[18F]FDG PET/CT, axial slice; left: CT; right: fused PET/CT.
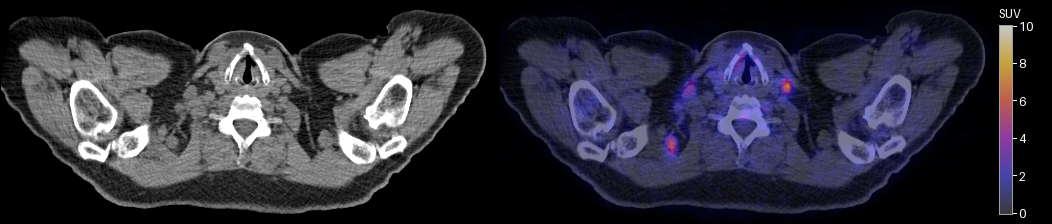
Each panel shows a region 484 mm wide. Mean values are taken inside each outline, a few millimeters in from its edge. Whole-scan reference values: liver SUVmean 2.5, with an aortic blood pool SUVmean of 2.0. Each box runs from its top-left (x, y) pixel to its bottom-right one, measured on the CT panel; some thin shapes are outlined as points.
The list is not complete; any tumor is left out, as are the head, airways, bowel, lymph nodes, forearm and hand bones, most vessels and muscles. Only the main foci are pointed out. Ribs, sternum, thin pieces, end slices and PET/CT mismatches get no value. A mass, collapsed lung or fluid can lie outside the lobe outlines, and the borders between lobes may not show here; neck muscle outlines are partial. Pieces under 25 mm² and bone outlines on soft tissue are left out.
Level of the lower cervical spine.
The left deep back muscles (part) are at (251, 139) to (280, 170), SUVmean 0.9. Right deep back muscles (part) (204, 134) to (233, 166): SUVmean 0.9. The left clavicle is at (338, 130) to (375, 162), SUVmean 0.9. Right clavicle (113, 124) to (149, 156): SUVmean 0.8. Left humerus (365, 74) to (411, 130): SUVmean 1.0. Right humerus, (70, 79) to (116, 140), SUVmean 1.2. The left scapula is at (375, 131) to (405, 158), SUVmean 1.1. Right scapula, (79, 138) to (112, 161), SUVmean 0.9. The cervical vertebrae (parts of two levels) are at (236, 99) to (257, 104) and outline (231, 107) (238, 111) (259, 108) (264, 119) (277, 117) (280, 121) (269, 122) (270, 133) (255, 136) (247, 149) (240, 152) (234, 136) (220, 130) (220, 120) (211, 116) (227, 117).
A focus of increased uptake lies in the lower neck, far left of the midline, at (283, 79) to (292, 92); peak SUV 7.3 in this picture. Focal uptake in the lower neck, far right of the midline, at (168, 137) to (176, 153): peak SUV 6.2 in this picture. A focus of increased uptake lies in the lower neck, far right of the midline, at (187, 81) to (193, 91); peak SUV 3.8 in this picture.